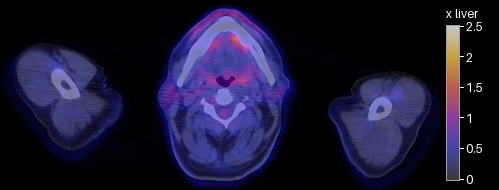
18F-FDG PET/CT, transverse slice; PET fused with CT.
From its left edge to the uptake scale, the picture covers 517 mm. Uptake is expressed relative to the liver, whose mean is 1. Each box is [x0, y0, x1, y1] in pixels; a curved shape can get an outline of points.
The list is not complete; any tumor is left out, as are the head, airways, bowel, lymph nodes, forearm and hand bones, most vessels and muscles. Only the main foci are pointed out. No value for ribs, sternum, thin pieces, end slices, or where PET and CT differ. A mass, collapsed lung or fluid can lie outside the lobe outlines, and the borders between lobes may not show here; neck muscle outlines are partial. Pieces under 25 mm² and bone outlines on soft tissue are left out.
Level of the upper cervical spine.
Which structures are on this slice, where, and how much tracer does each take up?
The left humerus is at [369, 96, 392, 119], about 0.4 x liver. The right humerus is at [51, 68, 78, 97], about 0.3 x liver. Cervical vertebra at [217, 89, 231, 104] and outline 246,96 244,108 226,126 207,113 201,103 203,99 213,108 220,119 226,120 232,116 237,105 244,103.